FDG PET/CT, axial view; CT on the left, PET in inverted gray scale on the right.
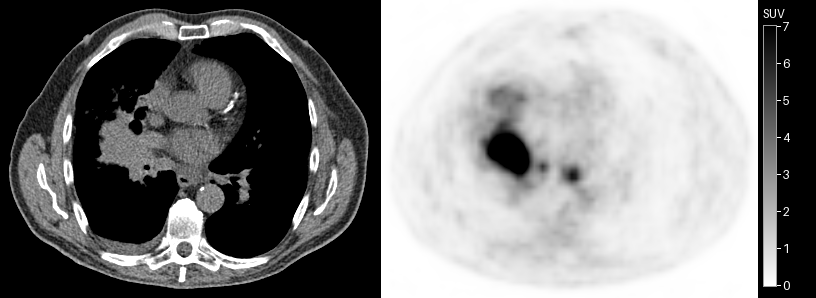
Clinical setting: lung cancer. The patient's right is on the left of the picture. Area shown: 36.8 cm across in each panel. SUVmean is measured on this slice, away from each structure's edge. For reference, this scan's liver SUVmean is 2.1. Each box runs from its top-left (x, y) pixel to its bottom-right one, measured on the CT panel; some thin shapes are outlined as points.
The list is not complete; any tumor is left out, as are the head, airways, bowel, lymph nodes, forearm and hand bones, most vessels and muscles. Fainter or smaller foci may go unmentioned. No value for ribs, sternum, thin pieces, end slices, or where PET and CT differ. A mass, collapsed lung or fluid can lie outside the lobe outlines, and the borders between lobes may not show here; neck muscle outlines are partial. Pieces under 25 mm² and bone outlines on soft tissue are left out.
Chest.
Structures:
- Lower lobe of the left lung: (207, 154) to (306, 257); mean SUV 0.5, well below the liver
- Lower lobe of the right lung: (74, 137) to (178, 243); mean SUV 0.9, below the liver
- Middle lobe of the right lung: outline (93, 67) (93, 73) (104, 67) (155, 76) (146, 92) (129, 83) (119, 83) (104, 90) (103, 104) (109, 111) (93, 124) (95, 146) (77, 136) (76, 127) (77, 96) (86, 74) and (141, 107) to (146, 118); mean SUV 1.4, below the liver
- Upper lobe of the left lung: (194, 33) to (310, 169); mean SUV 0.5, well below the liver
- Upper lobe of the right lung: (93, 39) to (178, 75) and (88, 147) to (96, 156); mean SUV 0.5, well below the liver
- Left atrium: (171, 131) to (215, 160); mean SUV 1.7, below the liver
- Right atrium: (145, 77) to (167, 112); mean SUV 1.9, similar to the liver
- Aorta: (165, 91) to (201, 121) and (196, 184) to (224, 213); mean SUV 1.9, similar to the liver
- Right ventricular outflow tract where it becomes the main pulmonary artery: (187, 61) to (233, 104); mean SUV 1.4, below the liver
- Left paraspinal muscles: (188, 265) to (227, 281); mean SUV 0.7
- Right paraspinal muscles: (137, 265) to (178, 281); mean SUV 0.7
- Left scapula: (314, 170) to (336, 214)
- Right scapula: outline (41, 164) (44, 168) (46, 182) (55, 195) (56, 204) (67, 217) (55, 210) (51, 194) (38, 181) (37, 170)
- Sternum: (177, 25) to (210, 39)
- Vertebrae (parts of two levels): (148, 199) to (219, 269) and (178, 267) to (185, 281); mean SUV 1.6
- Right ribs: (88, 39) to (116, 69) and (63, 116) to (70, 143) and (65, 161) to (72, 184) and (74, 204) to (87, 233) and (156, 238) to (167, 251) and (103, 253) to (152, 265)
- Left ribs: (263, 31) to (290, 61) and (308, 101) to (315, 126) and (310, 148) to (318, 172) and (293, 198) to (307, 229) and outline (202, 237) (211, 248) (225, 256) (234, 259) (266, 258) (266, 261) (246, 267) (220, 264) (201, 249)
Increased uptake in the right lung field, in or next to the middle lobe of the right lung covers (97, 86) to (168, 189) (peak above the display maximum of SUV 7). There is a focus of increased uptake in the chest, near the midline (SUV up to 6.5 here), at (179, 164) to (201, 185).